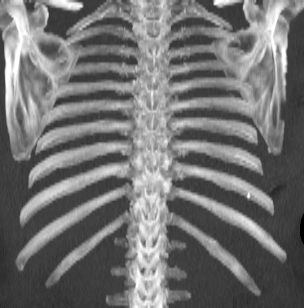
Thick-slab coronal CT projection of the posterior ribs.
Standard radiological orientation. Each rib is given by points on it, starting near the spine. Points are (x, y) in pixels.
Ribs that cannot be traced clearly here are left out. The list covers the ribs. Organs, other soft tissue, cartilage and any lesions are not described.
Right rib 1: (122, 5) (102, 7)
Left rib 1: (201, 8)
Right rib 2: (122, 15) (81, 24)
Left rib 2: (181, 16) (223, 24)
Right rib 3: (123, 33) (102, 29) (81, 36)
Left rib 3: (181, 33) (202, 29) (223, 34)
Right rib 4: (123, 51) (102, 49) (82, 53)
Left rib 4: (182, 52) (202, 48)
Right rib 5: (123, 69) (102, 67) (81, 68)
Left rib 5: (181, 69) (202, 64)
Right rib 6: (122, 86) (101, 85) (80, 88)
Left rib 6: (180, 86) (201, 82) (222, 83)
Right rib 7: (121, 106) (100, 105) (79, 108)
Left rib 7: (179, 105) (200, 103) (221, 104)
Right rib 8: (121, 127) (100, 126) (79, 131)
Left rib 8: (179, 124) (200, 123) (221, 127)
Right rib 9: (121, 147) (100, 150) (80, 155)
Left rib 9: (180, 146) (200, 147) (221, 152)
Right rib 10: (121, 168) (100, 173) (78, 182)
Left rib 10: (179, 169) (200, 173) (220, 179)
Right rib 11: (120, 192) (98, 201) (77, 213)
Left rib 11: (178, 192) (198, 199) (219, 209)
Right rib 12: (118, 222) (97, 237) (76, 254)
Left rib 12: (177, 220) (197, 233) (218, 250)